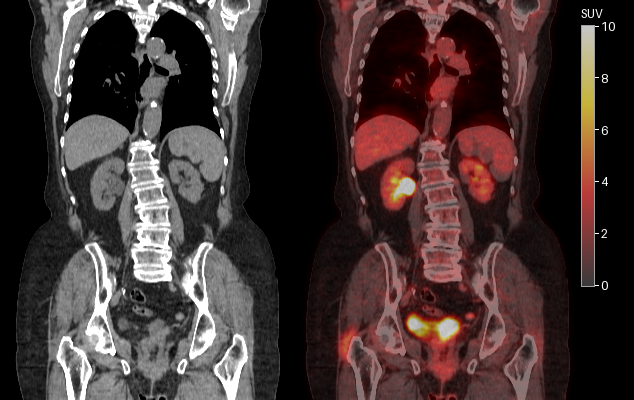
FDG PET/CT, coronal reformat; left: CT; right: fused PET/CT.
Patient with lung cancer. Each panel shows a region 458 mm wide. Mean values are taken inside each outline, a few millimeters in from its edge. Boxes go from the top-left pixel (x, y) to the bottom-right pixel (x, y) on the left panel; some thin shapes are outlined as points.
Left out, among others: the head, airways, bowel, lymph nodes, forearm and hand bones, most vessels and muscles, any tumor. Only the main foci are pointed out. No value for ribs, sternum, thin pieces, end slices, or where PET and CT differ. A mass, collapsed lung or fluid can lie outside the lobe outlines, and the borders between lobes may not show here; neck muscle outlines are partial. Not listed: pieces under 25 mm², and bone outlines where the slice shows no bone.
The plane lies in the middle of the trunk.
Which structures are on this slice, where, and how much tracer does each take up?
Structures:
- Bladder: (152, 323) to (162, 329) and (119, 321) to (123, 325)
- Left kidney: (168, 160) to (202, 203); mean SUV 3.6
- Right kidney: (90, 158) to (123, 210); mean SUV 4.9
- Liver: (65, 116) to (127, 169); mean SUV 3.1
- Lower lobe of the left lung: (159, 72) to (219, 138); mean SUV 0.6
- Lower lobe of the right lung: (67, 51) to (137, 131); mean SUV 0.7
- Upper lobe of the left lung: (150, 11) to (209, 74) and (170, 75) to (179, 78); mean SUV 0.6
- Upper lobe of the right lung: (79, 11) to (134, 57); mean SUV 0.6
- Spleen: (168, 125) to (224, 181); mean SUV 2.5
- Aorta: (143, 102) to (160, 138) and (147, 37) to (165, 55); mean SUV 2.2
- Pulmonary artery: (159, 56) to (177, 71); mean SUV 2.6
- Left gluteus medius: (206, 249) to (249, 331); mean SUV 0.9
- Right gluteus medius: (55, 249) to (91, 339); mean SUV 1.0
- Left gluteus minimus: (213, 312) to (226, 329)
- Right gluteus minimus: outline (90, 296) (92, 298) (92, 306) (86, 325) (83, 328) (83, 331) (78, 334) (73, 334) (76, 326) (89, 311)
- Left psoas muscle: (165, 182) to (182, 241); mean SUV 0.9
- Right psoas muscle: (119, 182) to (132, 239); mean SUV 1.0
- Left iliac bone and acetabulum: (188, 242) to (215, 359); mean SUV 1.1
- Left ischiopubic ramus and ischium: (177, 360) to (185, 373)
- Right iliac bone and acetabulum: (85, 242) to (114, 355); mean SUV 1.1
- Right ischiopubic ramus and ischium: (121, 360) to (129, 373)
- Sacrum: (134, 267) to (170, 281) and (182, 274) to (187, 287); mean SUV 1.9
- Left clavicle: (197, 0) to (206, 3)
- Left femur: (214, 335) to (246, 399); mean SUV 0.7
- Right femur: (57, 337) to (91, 399) and (87, 337) to (94, 346); mean SUV 0.8
- Left humerus: (221, 0) to (249, 18); mean SUV 0.4
- Left scapula: (222, 53) to (235, 104) and (221, 11) to (236, 31) and (208, 0) to (214, 8); mean SUV 1.2
- Right scapula: outline (73, 0) (85, 0) (85, 6) (71, 16) (64, 32) (58, 68) (59, 95) (57, 95) (54, 90) (54, 79) (57, 73) (59, 49) (62, 41) (63, 16) (67, 2) (72, 2); mean SUV 1.3
- Vertebrae (parts of 11 levels): (130, 0) to (135, 1) and (120, 0) to (160, 15) and (134, 16) to (152, 29) and (137, 30) to (147, 41) and (134, 142) to (147, 145) and (128, 146) to (157, 164) and (130, 167) to (162, 187) and (134, 184) to (165, 206) and (137, 205) to (169, 225) and (134, 228) to (169, 248) and (131, 247) to (170, 267); mean SUV 1.7
- Right ribs: (115, 0) to (120, 4) and (93, 12) to (103, 20) and (128, 12) to (133, 18) and (81, 28) to (86, 36) and (73, 44) to (78, 53) and (70, 60) to (73, 69) and (68, 75) to (71, 85) and (67, 93) to (69, 103) and (64, 114) to (67, 122) and (60, 137) to (63, 146) and (61, 167) to (64, 176) and (70, 196) to (73, 203)
- Left ribs: (162, 2) to (184, 15) and (155, 14) to (158, 20) and (196, 21) to (202, 29) and (205, 35) to (210, 43) and (211, 49) to (215, 57) and (213, 61) to (217, 69) and (213, 74) to (217, 81) and (212, 89) to (216, 97) and (213, 107) to (217, 117) and (220, 130) to (223, 138) and (224, 158) to (226, 164) and (221, 186) to (223, 194)
Increased uptake in or close to the bladder lies at (116, 314) to (169, 343); peak above the display maximum of SUV 10. Increased uptake in or close to the left kidney lies at (182, 177) to (188, 180), (185, 165) to (191, 173) and (191, 189) to (196, 192); highest among them: SUV up to 6.1 here. Increased uptake in or close to the right kidney lies at (97, 170) to (125, 203); peak above the display maximum of SUV 10.
There is increased uptake at (53, 337) to (58, 352) (SUV up to 4.8 here).